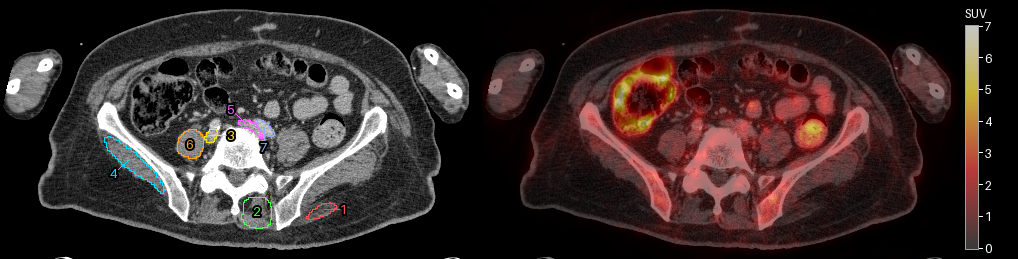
[18F]FDG PET/CT, axial view; left: CT; right: fused PET/CT.
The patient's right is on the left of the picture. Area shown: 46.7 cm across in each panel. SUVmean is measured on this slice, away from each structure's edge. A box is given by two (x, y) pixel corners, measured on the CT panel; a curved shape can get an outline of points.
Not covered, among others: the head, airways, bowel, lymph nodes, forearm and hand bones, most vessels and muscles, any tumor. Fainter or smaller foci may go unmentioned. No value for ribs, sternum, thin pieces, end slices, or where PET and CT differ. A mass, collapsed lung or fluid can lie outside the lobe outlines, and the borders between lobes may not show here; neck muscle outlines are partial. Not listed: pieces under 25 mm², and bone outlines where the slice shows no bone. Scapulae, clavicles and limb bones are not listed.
Pelvic level.
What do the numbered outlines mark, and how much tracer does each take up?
1: left gluteus maximus
2: left deep back muscles, SUVmean 0.8
3: right iliac vein
4: right gluteus medius, SUVmean 0.8
5: left iliac vein
6: right psoas, SUVmean 1.1
7: left iliac artery
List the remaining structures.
Right iliac artery: (209, 119)-(220, 130)
Right deep back muscles: (192, 192)-(230, 222); SUVmean 0.5
Left gluteus medius: outline (374, 139) (380, 140) (380, 151) (367, 178) (341, 185) (311, 204) (306, 202) (309, 189) (320, 177); SUVmean 0.7
Left psoas: (277, 129)-(307, 162); SUVmean 1.1
Left iliacus: (300, 149)-(340, 170)
Left hip bone: outline (375, 106) (385, 112) (384, 131) (317, 176) (303, 192) (299, 215) (290, 224) (277, 228) (275, 206) (298, 184) (301, 172) (317, 168) (345, 151) (360, 133) (366, 112); SUVmean 2.1
Right hip bone: outline (107, 102) (116, 108) (122, 127) (155, 159) (173, 169) (187, 196) (187, 221) (169, 207) (166, 186) (146, 160) (110, 131) (100, 127) (98, 112); SUVmean 2.0
Sacrum: (277, 176)-(291, 187) and (188, 172)-(193, 179)
Vertebra: (203, 128)-(271, 175) and outline (217, 172) (223, 174) (234, 188) (240, 188) (253, 177) (263, 191) (251, 190) (240, 196) (237, 200) (239, 211) (232, 213) (234, 200) (227, 191) (220, 187) (204, 190) (206, 183) (211, 182); SUVmean 1.5
Further areas of uptake in the abdomen or pelvis: (132, 70)-(159, 111), (148, 115)-(170, 130), (164, 70)-(186, 85), (324, 123)-(339, 132) and (186, 87)-(191, 100); brightest of these: peak SUV 6.9 in this picture.